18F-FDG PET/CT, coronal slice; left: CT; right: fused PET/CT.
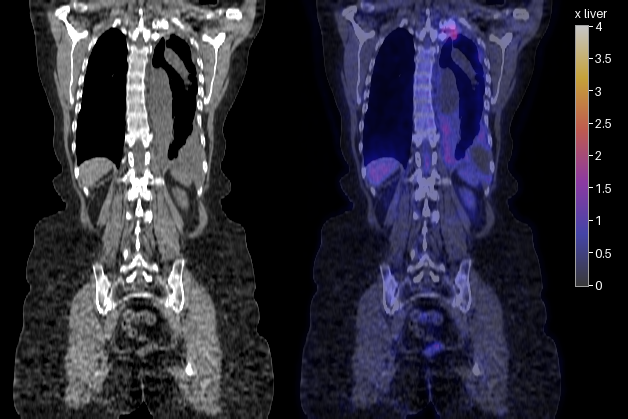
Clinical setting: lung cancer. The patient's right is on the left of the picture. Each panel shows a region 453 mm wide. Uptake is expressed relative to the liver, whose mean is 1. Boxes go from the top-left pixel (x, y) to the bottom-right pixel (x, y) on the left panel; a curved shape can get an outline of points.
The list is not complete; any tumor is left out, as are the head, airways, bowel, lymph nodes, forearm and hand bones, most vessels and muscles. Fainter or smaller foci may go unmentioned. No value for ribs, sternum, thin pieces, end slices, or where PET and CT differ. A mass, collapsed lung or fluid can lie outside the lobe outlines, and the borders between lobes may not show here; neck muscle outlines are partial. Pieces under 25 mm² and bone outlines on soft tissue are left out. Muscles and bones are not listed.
The plane lies in the back part of the trunk.
Left kidney at (173, 188) to (187, 205). The liver is at (80, 159) to (111, 187), here 1.0 times the whole liver's mean. The left lower lobe is at outline (157, 44) (161, 44) (163, 47) (166, 62) (180, 75) (184, 90) (194, 100) (194, 118) (191, 130) (174, 155) (170, 155) (169, 152) (170, 141) (173, 137) (173, 100) (167, 72) (164, 68) (156, 68) (154, 65) (154, 50), mean uptake 0.5 times the liver's. The right lower lobe is at (76, 56) to (126, 165), mean uptake 0.3 times the liver's. Left upper lobe at outline (173, 34) (187, 44) (189, 50) (188, 58) (195, 69) (195, 99) (190, 96) (188, 93) (189, 88) (186, 87) (186, 84) (191, 84) (192, 81) (189, 80) (188, 75) (190, 72) (184, 65) (183, 59) (174, 49) (166, 46) (166, 41) (171, 41) and (163, 41) to (164, 46). Right upper lobe, (86, 28) to (126, 74), mean uptake 0.3 times the liver's. The spleen is at (171, 169) to (191, 187). The aorta is at (153, 69) to (171, 115), mean uptake 0.4 times the liver's.
Focal uptake in the chest, left of the midline, next to a left rib and the left upper lobe, at (162, 28) to (169, 37): peak uptake 1.7 times the liver's mean.